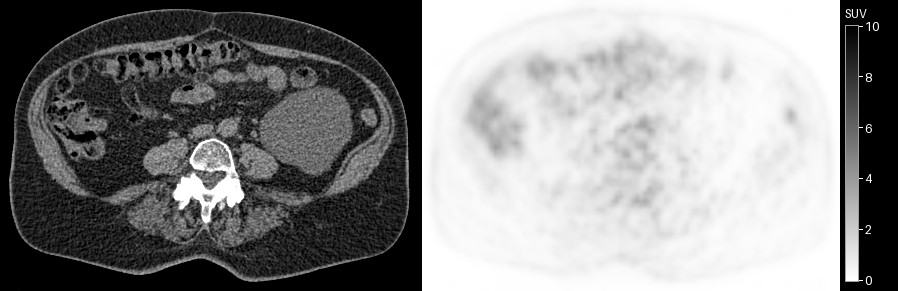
PET/CT with FDG, axial slice; left: CT; right: PET, darker meaning more uptake.
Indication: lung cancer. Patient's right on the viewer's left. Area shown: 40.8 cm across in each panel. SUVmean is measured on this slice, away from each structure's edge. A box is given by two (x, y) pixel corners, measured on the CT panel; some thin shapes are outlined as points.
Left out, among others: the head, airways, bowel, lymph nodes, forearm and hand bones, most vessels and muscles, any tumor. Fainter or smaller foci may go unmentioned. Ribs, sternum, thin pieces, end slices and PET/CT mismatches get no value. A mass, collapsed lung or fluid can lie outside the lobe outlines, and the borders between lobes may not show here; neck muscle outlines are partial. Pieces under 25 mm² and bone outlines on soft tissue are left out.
Abdominal level.
Outlined structures:
- Aorta: (217, 118)-(236, 136); SUVmean 2.7
- Inferior vena cava: (193, 124)-(212, 137)
- Left deep back muscles: (214, 197)-(279, 245); SUVmean 0.9
- Right deep back muscles: (130, 192)-(198, 240); SUVmean 0.8
- Left psoas: (240, 144)-(275, 177); SUVmean 1.1
- Right psoas: (147, 138)-(187, 173); SUVmean 1.2
- Vertebrae (parts of two levels): (190, 138)-(235, 175) and (180, 177)-(239, 220) and (174, 178)-(189, 199) and (231, 186)-(242, 201); SUVmean 1.9